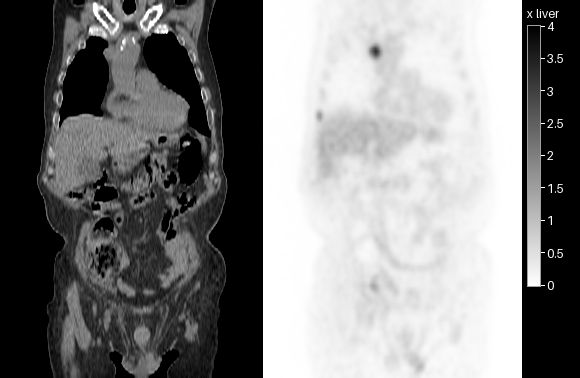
18F-FDG PET/CT, coronal view; left: CT; right: PET, darker meaning more uptake.
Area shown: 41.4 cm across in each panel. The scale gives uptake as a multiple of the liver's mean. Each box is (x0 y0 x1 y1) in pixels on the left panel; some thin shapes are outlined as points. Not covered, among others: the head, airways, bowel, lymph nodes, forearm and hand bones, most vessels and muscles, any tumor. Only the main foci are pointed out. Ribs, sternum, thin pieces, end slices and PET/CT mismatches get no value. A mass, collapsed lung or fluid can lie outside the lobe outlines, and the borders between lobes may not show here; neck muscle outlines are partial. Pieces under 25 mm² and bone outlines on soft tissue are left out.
The plane lies in the front part of the trunk.
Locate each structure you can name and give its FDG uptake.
The gallbladder is at (79 159 100 180), mean uptake 0.3 times the liver's. Liver, (54 116 157 196), here 0.9 times the whole liver's mean. Left lower lobe: (205 128 209 133). The right middle lobe is at (60 87 104 121), mean uptake 0.3 times the liver's. The left upper lobe is at (145 34 207 130), mean uptake 0.2 times the liver's. The right upper lobe is at (64 37 107 90), mean uptake 0.2 times the liver's. Stomach, (116 144 149 171) and (152 134 178 146), mean uptake 0.6 times the liver's. Left thyroid lobe at (127 3 144 21). Right thyroid lobe: (114 0 127 21). Myocardium (148 91 188 130): mean uptake 0.6 times the liver's. The right atrium is at (105 91 126 118), mean uptake 0.6 times the liver's. The left ventricle is at (158 97 182 124), mean uptake 0.6 times the liver's. The right ventricle is at (125 81 159 130), mean uptake 0.6 times the liver's. The aorta is at (112 41 140 96), mean uptake 0.7 times the liver's. Right femoral artery at (93 306 95 311). Pulmonary artery, (136 72 155 83), mean uptake 0.6 times the liver's. Left clavicle at (141 6 161 30). The right clavicle is at (93 3 118 33), mean uptake 0.4 times the liver's. Right ribs at (79 44 84 49) and (67 56 72 65) and (56 94 61 105). Left ribs: (158 25 169 33) and (189 53 194 61) and (201 91 207 102) and (207 109 213 124).
A focus of increased uptake lies in the chest, right of the midline, next to the aorta and the right upper lobe, at (106 44 116 58); peak uptake 3.3 times the liver's mean.